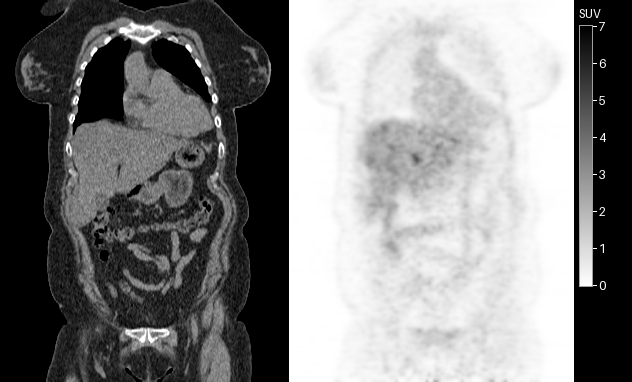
[18F]FDG PET/CT, coronal reformat; left: CT; right: PET, darker meaning more uptake.
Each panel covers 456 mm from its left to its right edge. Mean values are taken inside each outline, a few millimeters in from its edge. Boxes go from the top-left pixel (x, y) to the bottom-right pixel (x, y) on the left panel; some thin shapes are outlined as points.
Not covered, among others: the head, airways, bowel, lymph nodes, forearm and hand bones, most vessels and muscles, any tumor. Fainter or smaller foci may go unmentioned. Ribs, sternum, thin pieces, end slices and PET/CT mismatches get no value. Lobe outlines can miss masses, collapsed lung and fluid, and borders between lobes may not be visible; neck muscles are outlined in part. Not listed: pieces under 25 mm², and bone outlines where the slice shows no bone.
The plane lies in the front part of the trunk.
Anatomy and uptake:
- Gallbladder: (96, 193) to (108, 211); SUVmean 2.2
- Liver: (70, 120) to (188, 226); SUVmean 2.3
- Right middle lobe: (74, 86) to (122, 124); SUVmean 0.5
- Left upper lobe: (153, 41) to (209, 100); SUVmean 0.5
- Right upper lobe: (81, 39) to (129, 87); SUVmean 0.6
- Stomach: (135, 142) to (203, 207); SUVmean 1.1
- Myocardium: (168, 94) to (211, 130); SUVmean 1.5
- Right atrium: (121, 86) to (141, 117); SUVmean 1.4
- Left ventricle: (182, 103) to (206, 124); SUVmean 1.3
- Right ventricle: (139, 81) to (196, 136); SUVmean 1.7
- Aorta: (124, 52) to (151, 94); SUVmean 1.6
- Left external iliac or femoral artery: (191, 316) to (197, 336)
- Pulmonary artery: (152, 69) to (169, 81); SUVmean 1.6
- Left iliopsoas: (206, 301) to (212, 321)
- Left pubic bone: (147, 328) to (167, 342); SUVmean 1.5
- Right pubic bone near the pubic tubercle: (126, 328) to (145, 342); SUVmean 1.4
- Sternum: (126, 22) to (157, 42)
- Right ribs: (120, 28) to (125, 33) and (105, 37) to (110, 44) and (91, 49) to (96, 55) and (81, 62) to (86, 70) and (76, 79) to (80, 85) and (73, 97) to (78, 104) and (70, 114) to (73, 123) and (67, 142) to (70, 154)
- Left ribs: (168, 37) to (176, 42) and (186, 45) to (190, 51) and (195, 60) to (200, 66) and (204, 77) to (209, 85) and (212, 94) to (216, 102) and (215, 116) to (219, 126) and (218, 142) to (223, 156)